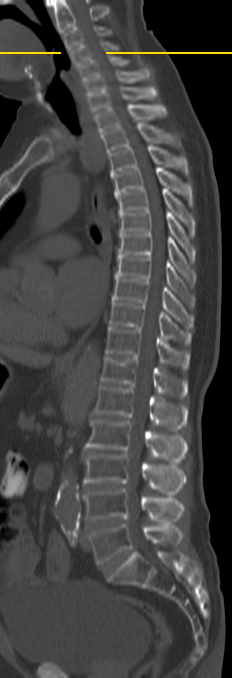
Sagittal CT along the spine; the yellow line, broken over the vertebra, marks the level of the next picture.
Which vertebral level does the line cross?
The line runs through the body of C4.
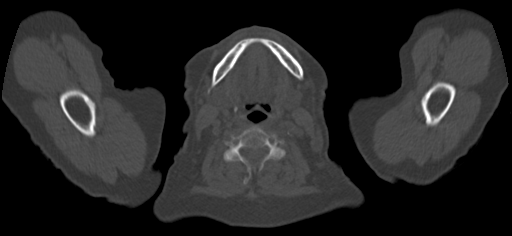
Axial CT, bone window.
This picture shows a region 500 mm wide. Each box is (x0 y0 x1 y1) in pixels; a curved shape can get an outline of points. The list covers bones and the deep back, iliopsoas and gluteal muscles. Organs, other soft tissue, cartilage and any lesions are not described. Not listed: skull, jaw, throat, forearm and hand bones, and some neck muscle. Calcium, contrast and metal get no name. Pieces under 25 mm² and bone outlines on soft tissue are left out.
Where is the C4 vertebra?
Outline 251,127 276,135 277,140 283,141 276,146 285,153 279,159 269,157 264,160 260,169 261,161 271,149 269,146 240,146 237,151 251,166 250,179 243,183 249,176 248,166 242,160 224,159 224,152 229,148 224,141 237,144 238,140 232,137.
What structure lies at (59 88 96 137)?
Right humerus.
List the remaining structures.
Left humerus: (421 81 455 126)